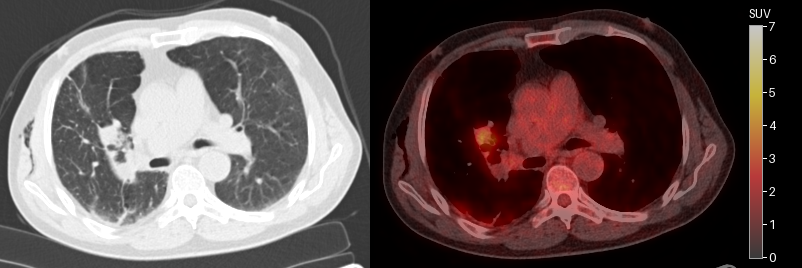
18F-FDG PET/CT, axial view (lung window); left: CT; right: fused PET/CT.
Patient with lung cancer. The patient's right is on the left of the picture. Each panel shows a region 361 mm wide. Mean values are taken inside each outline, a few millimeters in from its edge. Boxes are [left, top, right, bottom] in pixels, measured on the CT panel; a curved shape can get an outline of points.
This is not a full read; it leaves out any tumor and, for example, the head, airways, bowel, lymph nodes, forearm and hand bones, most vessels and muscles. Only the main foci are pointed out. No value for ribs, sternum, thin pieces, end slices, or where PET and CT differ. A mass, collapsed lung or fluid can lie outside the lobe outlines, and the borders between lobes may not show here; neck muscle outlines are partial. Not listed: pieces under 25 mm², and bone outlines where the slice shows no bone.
Chest.
[{"structure": "left lower lobe", "location": "[215, 149, 303, 210]", "uptake": "SUVmean 0.7"}, {"structure": "right lower lobe", "location": "[94, 171, 168, 222]", "uptake": "SUVmean 0.9"}, {"structure": "left upper lobe", "location": "[166, 37, 308, 162]", "uptake": "SUVmean 0.4"}, {"structure": "right upper lobe", "location": "[52, 51, 143, 207]", "uptake": "SUVmean 0.4"}, {"structure": "aorta", "location": "[140, 88, 174, 120] and [198, 151, 229, 180]", "uptake": "SUVmean 1.9"}, {"structure": "pulmonary artery", "location": "outline 186,74 196,75 202,85 203,119 243,135 248,141 245,151 221,148 200,128 166,153 147,151 147,141 177,111 177,83", "uptake": "SUVmean 1.9"}, {"structure": "left deep back muscles", "location": "[198, 217, 233, 236]", "uptake": "SUVmean 0.9"}, {"structure": "right deep back muscles", "location": "[149, 218, 189, 241]", "uptake": "SUVmean 0.9"}, {"structure": "left scapula", "location": "outline 336,144 341,146 341,151 325,168 320,185 306,196 300,198 304,191 311,190 318,183 321,169 328,161"}, {"structure": "right scapula", "location": "[25, 181, 63, 212]"}, {"structure": "sternum", "location": "[151, 29, 187, 46]"}, {"structure": "vertebrae (parts of two levels)", "location": "outline 178,166 191,166 202,175 205,183 203,201 222,212 226,222 205,213 181,214 160,227 158,220 161,215 178,202 172,184 and [187, 215, 196, 227]", "uptake": "SUVmean 2.3"}, {"structure": "right ribs", "location": "outline 53,85 57,87 49,121 49,148 51,149 49,162 44,142 44,121 and [58, 189, 74, 214] and [167, 194, 174, 207] and [84, 220, 117, 237]"}, {"structure": "left ribs", "location": "[234, 29, 273, 45] and [309, 118, 314, 165] and [287, 181, 303, 207] and outline 207,190 233,209 265,212 271,214 271,217 262,221 235,219 207,201"}]
A focus of increased uptake lies in the chest, right of the midline, next to the right upper lobe, at [103, 129, 122, 147]; peak SUV 3.8 in this picture.